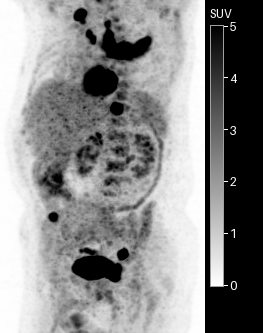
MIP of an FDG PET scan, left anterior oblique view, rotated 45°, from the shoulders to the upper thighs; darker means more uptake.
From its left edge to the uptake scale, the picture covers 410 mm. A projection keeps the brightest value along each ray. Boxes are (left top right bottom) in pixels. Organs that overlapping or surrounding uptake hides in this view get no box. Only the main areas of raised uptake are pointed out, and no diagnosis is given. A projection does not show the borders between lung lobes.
From top to bottom:
- Heart: (61 58 120 98); peak above SUV 5, the top of the scale
- Liver: (19 77 114 171); projected value about SUV 2.7
- Spleen: (123 89 170 144); projected value about SUV 2.5
- Right kidney: (65 128 107 180); peak above SUV 5, the top of the scale
- Left kidney: (124 131 160 183); peak above SUV 5, the top of the scale
- Urinary bladder: (68 247 119 285); peak above SUV 5, the top of the scale
Focal uptake over the left hip bone, at (104 262 123 282): peak above SUV 5, the top of the scale. Increased uptake in the chest, left of the midline covers (95 19 153 68) (peak above SUV 5, the top of the scale). A focus of increased uptake lies over the right clavicle, at (72 7 87 26); peak above SUV 5, the top of the scale. A focus of increased uptake lies over the spine, at (109 101 124 116); peak above SUV 5, the top of the scale. A focus of increased uptake lies over the right hip bone, at (47 212 59 222); peak above SUV 5, the top of the scale. Focal uptake in the chest, right of the midline, at (84 28 97 45): peak above SUV 5, the top of the scale.
Further increased uptake at (116 247 129 261), (49 170 63 183) and (45 179 64 194) (brightest of these: peak above SUV 5, the top of the scale) lies outside the named organs, though on this projection it may overlap them.